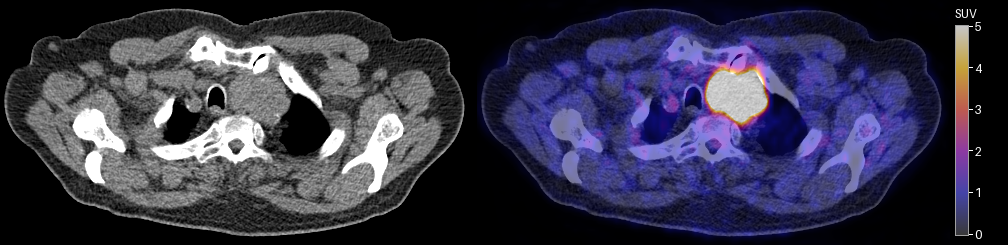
FDG PET/CT, axial slice; CT on the left, PET fused with CT on the right.
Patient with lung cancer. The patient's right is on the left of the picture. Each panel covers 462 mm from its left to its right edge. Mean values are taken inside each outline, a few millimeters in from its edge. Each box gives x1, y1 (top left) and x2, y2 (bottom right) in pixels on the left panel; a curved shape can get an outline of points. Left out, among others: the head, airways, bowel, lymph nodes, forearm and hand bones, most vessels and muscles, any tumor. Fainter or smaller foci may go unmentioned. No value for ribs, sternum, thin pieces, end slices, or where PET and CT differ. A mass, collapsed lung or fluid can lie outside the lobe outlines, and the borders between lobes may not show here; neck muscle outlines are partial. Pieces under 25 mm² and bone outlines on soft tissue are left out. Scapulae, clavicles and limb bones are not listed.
The slice passes through the thoracic inlet.
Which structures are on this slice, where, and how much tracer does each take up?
On this slice:
Left upper lobe: x1=283 y1=95 x2=327 y2=153; SUVmean 0.6
Right upper lobe: x1=167 y1=106 x2=197 y2=140
Left deep back muscles: x1=240 y1=160 x2=279 y2=190; SUVmean 0.6
Right deep back muscles: x1=195 y1=158 x2=228 y2=187; SUVmean 0.7
Sternum: x1=216 y1=42 x2=266 y2=68
Vertebrae (parts of two levels): x1=219 y1=119 x2=226 y2=129 and outline 247,120 251,125 252,144 271,154 271,161 260,156 233,161 223,155 210,156 203,162 196,159 206,146 214,145 222,136 240,133; SUVmean 1.1
Right ribs: x1=155 y1=100 x2=171 y2=127 and outline 213,126 217,128 217,137 207,141 193,154 169,159 154,150 183,145
Left ribs: outline 280,66 292,69 296,66 299,69 320,101 320,108 310,97 292,90 284,82 and x1=257 y1=128 x2=263 y2=142 and x1=321 y1=131 x2=344 y2=157
Increased uptake at the level of the chest, left of the midline, next to a left rib covers x1=228 y1=66 x2=291 y2=125 (peak above SUV 5, the top of the scale).